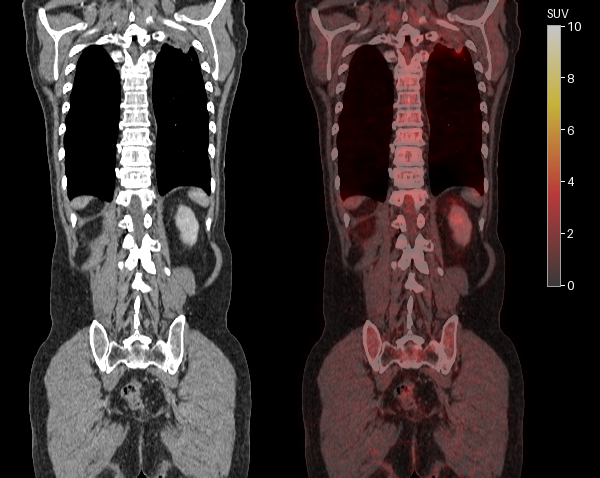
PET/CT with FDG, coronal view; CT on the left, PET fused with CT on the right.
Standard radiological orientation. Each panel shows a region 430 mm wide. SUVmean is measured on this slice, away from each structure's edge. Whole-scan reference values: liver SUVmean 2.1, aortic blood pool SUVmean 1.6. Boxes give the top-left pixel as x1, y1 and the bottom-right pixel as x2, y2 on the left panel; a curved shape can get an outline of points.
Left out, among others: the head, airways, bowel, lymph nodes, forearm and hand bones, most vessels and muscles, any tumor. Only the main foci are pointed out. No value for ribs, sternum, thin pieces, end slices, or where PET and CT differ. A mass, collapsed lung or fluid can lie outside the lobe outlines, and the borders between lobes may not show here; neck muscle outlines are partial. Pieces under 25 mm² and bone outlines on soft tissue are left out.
The plane lies in the back part of the trunk.
The left kidney is at x1=175 y1=204 x2=198 y2=245, mean SUV 2.2, similar to the liver. Liver: x1=73 y1=197 x2=90 y2=207. Lower lobe of the left lung, x1=153 y1=54 x2=209 y2=194, mean SUV 0.5, well below the liver. The lower lobe of the right lung is at x1=64 y1=62 x2=119 y2=200, mean SUV 0.5, well below the liver. Upper lobe of the left lung at x1=159 y1=45 x2=199 y2=70. The upper lobe of the right lung is at x1=76 y1=45 x2=109 y2=72, mean SUV 0.5, well below the liver. Spleen, x1=188 y1=187 x2=208 y2=205, mean SUV 0.9, below the liver. Left paraspinal muscles x1=141 y1=272 x2=181 y2=327 and x1=134 y1=0 x2=154 y2=27: mean SUV 1.0. Right paraspinal muscles, x1=94 y1=242 x2=133 y2=338 and x1=108 y1=6 x2=128 y2=33, mean SUV 1.0. Left gluteus maximus, x1=164 y1=332 x2=233 y2=477, mean SUV 0.9. Right gluteus maximus, x1=47 y1=328 x2=121 y2=477, mean SUV 0.8. Left iliac bone, x1=166 y1=315 x2=184 y2=372, mean SUV 1.6. Right iliac bone, x1=89 y1=321 x2=107 y2=370, mean SUV 1.8. The sacrum is at x1=106 y1=330 x2=168 y2=372, mean SUV 1.4. The left scapula is at outline 216,0 225,1 210,24 217,56 217,76 214,78 212,76 212,71 215,68 214,49 207,28 189,21 175,20 175,17 186,17 191,21 205,19 209,16, mean SUV 1.0. Right scapula, outline 39,9 43,9 45,20 51,30 63,30 75,24 82,24 83,26 82,29 72,29 72,33 59,37 56,43 56,78 54,78 55,43 53,37 50,36 40,20, mean SUV 1.1. The vertebrae (parts of 16 levels) are at x1=129 y1=13 x2=133 y2=21 and x1=146 y1=17 x2=152 y2=23 and x1=124 y1=24 x2=145 y2=36 and x1=114 y1=34 x2=130 y2=46 and x1=138 y1=36 x2=149 y2=46 and x1=122 y1=51 x2=148 y2=72 and x1=123 y1=73 x2=146 y2=89 and x1=122 y1=92 x2=147 y2=108 and x1=120 y1=109 x2=149 y2=125 and x1=120 y1=129 x2=149 y2=145 and x1=120 y1=146 x2=149 y2=164 and x1=120 y1=167 x2=149 y2=186 and x1=120 y1=189 x2=129 y2=205 and x1=138 y1=189 x2=152 y2=207 and x1=144 y1=214 x2=151 y2=228 and x1=118 y1=216 x2=132 y2=230 and x1=122 y1=234 x2=130 y2=246 and x1=125 y1=234 x2=159 y2=271 and x1=119 y1=262 x2=121 y2=267 and x1=150 y1=262 x2=154 y2=273 and x1=165 y1=268 x2=168 y2=275 and x1=133 y1=274 x2=148 y2=291 and x1=134 y1=296 x2=138 y2=312 and x1=134 y1=315 x2=138 y2=327, mean SUV 2.0. Right ribs: x1=95 y1=34 x2=113 y2=44 and x1=70 y1=45 x2=83 y2=55 and x1=112 y1=52 x2=122 y2=61 and x1=65 y1=64 x2=74 y2=74 and x1=121 y1=69 x2=123 y2=78 and x1=63 y1=82 x2=71 y2=93 and x1=62 y1=103 x2=69 y2=113 and x1=59 y1=124 x2=64 y2=134 and x1=117 y1=144 x2=120 y2=151 and x1=59 y1=148 x2=64 y2=158 and x1=116 y1=169 x2=118 y2=177 and x1=62 y1=174 x2=66 y2=188 and x1=116 y1=197 x2=119 y2=203 and x1=71 y1=214 x2=74 y2=226. Left ribs at x1=165 y1=21 x2=182 y2=29 and x1=152 y1=32 x2=163 y2=40 and x1=193 y1=41 x2=201 y2=50 and x1=147 y1=51 x2=154 y2=61 and x1=202 y1=62 x2=208 y2=72 and x1=205 y1=82 x2=211 y2=91 and x1=206 y1=101 x2=213 y2=113 and x1=209 y1=122 x2=214 y2=132 and x1=208 y1=144 x2=213 y2=156 and x1=211 y1=178 x2=214 y2=190 and x1=206 y1=217 x2=209 y2=230.